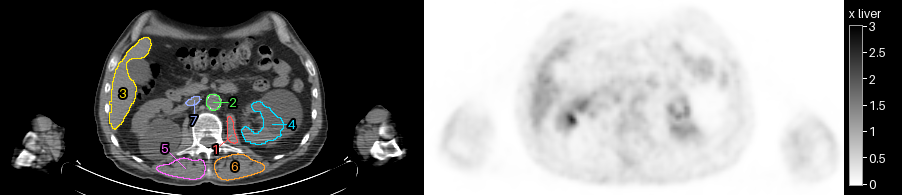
18F-FDG PET/CT, transverse slice; CT on the left, PET in inverted gray scale on the right.
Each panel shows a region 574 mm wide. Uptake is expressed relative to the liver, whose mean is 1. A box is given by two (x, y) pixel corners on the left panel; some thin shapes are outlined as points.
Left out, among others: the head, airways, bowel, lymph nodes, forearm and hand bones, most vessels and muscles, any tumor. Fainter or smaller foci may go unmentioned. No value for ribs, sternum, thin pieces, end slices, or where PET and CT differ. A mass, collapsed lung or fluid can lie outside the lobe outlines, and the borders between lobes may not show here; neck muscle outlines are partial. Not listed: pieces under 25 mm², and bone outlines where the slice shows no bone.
Abdomen.
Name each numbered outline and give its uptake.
1: left psoas
2: aorta, mean uptake 0.7 times the liver's
3: liver, here 0.9 times the whole liver's mean
4: left kidney, mean uptake 0.7 times the liver's
5: right deep back muscles, mean uptake 0.3 times the liver's
6: left deep back muscles, mean uptake 0.2 times the liver's
7: inferior vena cava
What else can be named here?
Gallbladder: (127, 59)-(150, 83); mean uptake 0.2 times the liver's
Right kidney: (131, 99)-(179, 144); mean uptake 0.7 times the liver's
Pancreas: (181, 80)-(205, 94)
Right psoas: (182, 123)-(190, 145)
Left humerus: (379, 133)-(386, 137)
Vertebra: outline (202, 114) (212, 114) (217, 117) (221, 125) (220, 138) (223, 143) (241, 152) (212, 150) (208, 157) (205, 151) (194, 155) (188, 152) (177, 154) (193, 144) (193, 122); mean uptake 0.6 times the liver's
Right ribs: (109, 59)-(115, 70) and (105, 84)-(109, 92) and (105, 104)-(108, 112) and (111, 136)-(117, 145) and (133, 157)-(141, 161)
Left ribs: (307, 63)-(314, 75) and (313, 89)-(316, 96) and (312, 110)-(316, 118) and (301, 135)-(308, 144) and (274, 155)-(282, 159)
On PET there is increased uptake at (145, 116)-(150, 122), in or next to the right kidney (peak uptake 2.6 times the liver's mean).